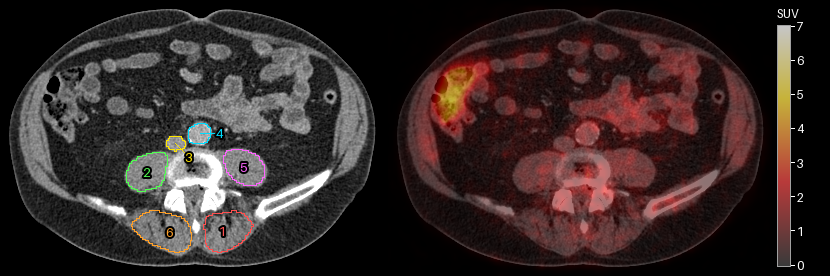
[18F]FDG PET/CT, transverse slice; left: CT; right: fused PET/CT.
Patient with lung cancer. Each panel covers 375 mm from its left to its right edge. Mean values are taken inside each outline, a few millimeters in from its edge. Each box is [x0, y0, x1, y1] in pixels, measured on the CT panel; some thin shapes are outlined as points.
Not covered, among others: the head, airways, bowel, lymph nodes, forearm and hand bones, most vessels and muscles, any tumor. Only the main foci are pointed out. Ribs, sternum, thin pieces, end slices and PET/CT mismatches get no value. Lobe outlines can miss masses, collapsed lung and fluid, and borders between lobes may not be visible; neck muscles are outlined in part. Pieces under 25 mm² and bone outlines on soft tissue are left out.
Lower abdomen, at the iliac crests.
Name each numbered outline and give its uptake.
1: left deep back muscles, SUVmean 0.8
2: right psoas, SUVmean 1.1
3: inferior vena cava, SUVmean 0.9
4: aorta, SUVmean 1.4
5: left psoas, SUVmean 1.2
6: right deep back muscles, SUVmean 0.8
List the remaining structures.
Left ilium: outline 326,169 330,170 327,179 315,191 271,212 264,219 260,220 254,214 263,200 301,186; SUVmean 1.4
Right ilium: [88, 196, 125, 215]
Vertebrae (parts of two levels): [205, 155, 221, 179] and outline 194,178 213,180 219,189 225,190 224,202 221,206 217,205 210,195 205,195 206,190 209,189 207,185 199,183 177,185 180,181 and [165, 189, 182, 208] and [229, 190, 241, 195] and [171, 198, 185, 211] and [202, 198, 215, 211] and [192, 221, 199, 231]; SUVmean 1.8
There is increased uptake outside the named organs at [53, 85, 75, 118] (peak SUV 5.1 in this picture).